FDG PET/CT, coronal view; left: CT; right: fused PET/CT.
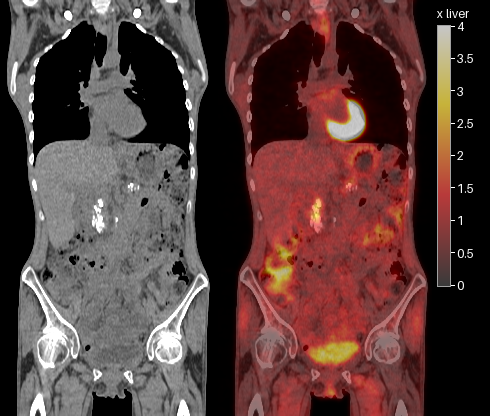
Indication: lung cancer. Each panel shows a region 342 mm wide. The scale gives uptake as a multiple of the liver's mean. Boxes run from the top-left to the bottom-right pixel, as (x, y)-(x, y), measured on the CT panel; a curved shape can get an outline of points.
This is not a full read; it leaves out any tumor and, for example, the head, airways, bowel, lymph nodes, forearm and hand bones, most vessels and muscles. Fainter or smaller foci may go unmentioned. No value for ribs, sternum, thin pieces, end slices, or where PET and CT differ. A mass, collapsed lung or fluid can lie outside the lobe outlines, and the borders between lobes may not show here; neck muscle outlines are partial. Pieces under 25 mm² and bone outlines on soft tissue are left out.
The plane lies in the middle of the trunk.
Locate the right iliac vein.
At (75, 307)-(79, 316).
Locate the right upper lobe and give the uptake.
At (32, 22)-(94, 106); mean uptake 0.3 times the liver's.
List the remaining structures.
Urinary bladder: (92, 341)-(142, 366); peak uptake 3.4 times the liver's mean
Left upper lobe: (118, 22)-(184, 117); mean uptake 0.3 times the liver's
Right gluteus medius: (20, 298)-(31, 342); mean uptake 1.3 times the liver's
Vertebrae (parts of two levels): (91, 0)-(109, 6) and (96, 7)-(106, 14)
Left iliopsoas: outline (185, 292) (186, 297) (183, 298) (183, 301) (167, 318) (154, 325) (145, 308) (147, 298) (151, 298) (161, 311) (168, 305) (179, 302) and (168, 369)-(179, 387); mean uptake 0.7 times the liver's
Pulmonary artery: (90, 73)-(124, 93); mean uptake 0.8 times the liver's
Left scapula: (199, 62)-(203, 78)
Right scapula: (10, 62)-(16, 93)
Right iliac artery: (80, 300)-(85, 306)
Left ilium and acetabulum: outline (198, 274) (202, 274) (205, 277) (206, 286) (196, 291) (187, 305) (183, 318) (179, 322) (179, 338) (165, 338) (159, 344) (155, 344) (153, 357) (149, 359) (146, 349) (149, 335) (156, 326) (164, 322) (184, 301); mean uptake 0.7 times the liver's
Right ribs: (62, 30)-(69, 38) and (45, 45)-(51, 51) and (34, 58)-(38, 66) and (30, 77)-(34, 83) and (29, 94)-(33, 102) and (29, 112)-(33, 121) and (29, 131)-(33, 141) and (29, 154)-(33, 162) and (32, 180)-(35, 190) and (39, 212)-(43, 218)
Aorta: (103, 52)-(120, 66) and (114, 206)-(122, 231) and (113, 240)-(122, 254); mean uptake 0.7 times the liver's
Myocardium: outline (130, 105) (134, 105) (142, 112) (145, 118) (145, 128) (133, 138) (123, 138) (114, 132) (113, 126) (128, 133) (129, 131) (134, 131) (139, 125) (137, 116) (129, 110); peak above 4 times the liver's mean, the top of the scale
Left inferior pubic (ischiopubic) ramus: (123, 369)-(132, 383)
Liver: (35, 141)-(139, 246); here 1.0 times the whole liver's mean
Right humerus: (23, 0)-(36, 5)
Left humerus: (165, 0)-(176, 3)
Left iliac artery: (143, 298)-(145, 306)
Left femur: (155, 337)-(181, 364) and (177, 399)-(189, 415); mean uptake 0.5 times the liver's
Right gluteus minimus: (29, 289)-(42, 336); mean uptake 0.7 times the liver's
Left gluteus minimus: (184, 302)-(193, 344); mean uptake 0.9 times the liver's
Left ribs: (135, 24)-(145, 33) and (155, 37)-(162, 44) and (171, 52)-(176, 57) and (178, 67)-(183, 72) and (182, 81)-(187, 89) and (185, 99)-(190, 110) and (188, 118)-(193, 130) and (189, 142)-(192, 153) and (191, 167)-(193, 177) and (187, 201)-(190, 211)
Left clavicle: (134, 9)-(139, 16)
Left iliac vein: (144, 313)-(150, 321)
Left gluteus medius: (193, 294)-(204, 340); mean uptake 1.3 times the liver's
Left lower lobe: (128, 103)-(188, 155); mean uptake 0.3 times the liver's
Right clavicle: (65, 11)-(70, 20)
Left ventricle: (116, 111)-(138, 132); mean uptake 3.2 times the liver's
Right middle lobe: (32, 97)-(87, 126); mean uptake 0.3 times the liver's
Right lower lobe: (34, 114)-(89, 156); mean uptake 0.3 times the liver's
Left atrium: (94, 96)-(128, 125); mean uptake 1.1 times the liver's
Gallbladder: (71, 199)-(80, 220)
Right femur: (37, 334)-(68, 372) and (30, 392)-(44, 415); mean uptake 0.5 times the liver's
Right iliopsoas: (50, 298)-(75, 321) and (45, 371)-(52, 381); mean uptake 0.9 times the liver's
Right ilium and acetabulum: outline (27, 266) (31, 266) (40, 288) (45, 292) (47, 299) (59, 313) (59, 316) (68, 322) (78, 335) (78, 353) (75, 357) (73, 357) (71, 347) (66, 340) (64, 342) (58, 336) (48, 336) (44, 333) (43, 330) (48, 323) (46, 313) (34, 289) (22, 280) (22, 274); mean uptake 0.8 times the liver's
Inferior vena cava: (88, 127)-(106, 145); mean uptake 0.7 times the liver's
Right atrium: (90, 114)-(103, 128); mean uptake 0.8 times the liver's
Stomach: (123, 142)-(164, 185); mean uptake 1.2 times the liver's
Right pubic bone: (93, 369)-(101, 379)
There is a focus of increased uptake in the lower neck or upper chest, near the midline, next to the spine (peak uptake 2.0 times the liver's mean), at (101, 11)-(111, 38).
There is also increased uptake at (46, 259)-(73, 291), (177, 212)-(182, 222), (157, 225)-(162, 231) and (111, 390)-(114, 394) (highest among them: peak uptake 3.6 times the liver's mean), outside the named organs. Uptake is also increased at (59, 245)-(73, 259) and (93, 199)-(102, 220) (highest among them: peak uptake 3.3 times the liver's mean).